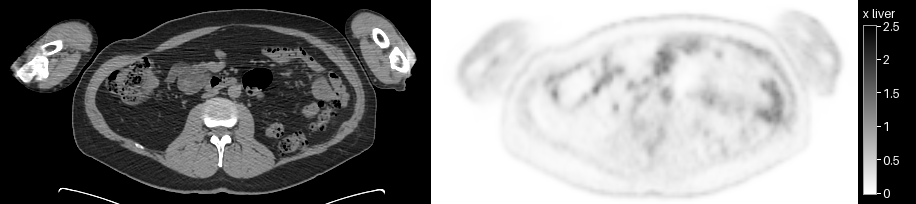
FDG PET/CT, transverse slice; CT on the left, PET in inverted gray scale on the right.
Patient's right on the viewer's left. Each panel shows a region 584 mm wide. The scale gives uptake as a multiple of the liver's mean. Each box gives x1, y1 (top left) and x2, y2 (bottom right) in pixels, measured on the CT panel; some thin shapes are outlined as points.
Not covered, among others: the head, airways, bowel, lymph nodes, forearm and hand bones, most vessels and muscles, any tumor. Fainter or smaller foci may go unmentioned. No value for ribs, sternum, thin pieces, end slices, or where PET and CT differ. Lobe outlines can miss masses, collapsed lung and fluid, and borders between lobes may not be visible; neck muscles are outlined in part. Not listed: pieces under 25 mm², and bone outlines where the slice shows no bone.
Abdomen.
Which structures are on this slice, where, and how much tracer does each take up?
| Structure | Location | Uptake |
|---|---|---|
| aorta | x1=227 y1=86 x2=240 y2=98 | mean uptake 0.8 times the liver's |
| inferior vena cava | x1=204 y1=90 x2=217 y2=97 | - |
| left deep back muscles | x1=225 y1=143 x2=270 y2=176 | mean uptake 0.2 times the liver's |
| right deep back muscles | x1=167 y1=143 x2=216 y2=175 | mean uptake 0.2 times the liver's |
| left psoas | x1=239 y1=108 x2=252 y2=136 | mean uptake 0.2 times the liver's |
| right psoas | x1=184 y1=108 x2=201 y2=136 | mean uptake 0.3 times the liver's |
| right humerus | x1=36 y1=76 x2=41 y2=79 | - |
| vertebra | x1=204 y1=117 x2=236 y2=126 and outline 226,135 229,136 230,141 223,147 219,166 219,151 217,146 211,142 210,139 211,136 215,136 219,140 | mean uptake 0.6 times the liver's |
| right rib | x1=136 y1=144 x2=142 y2=148 | - |